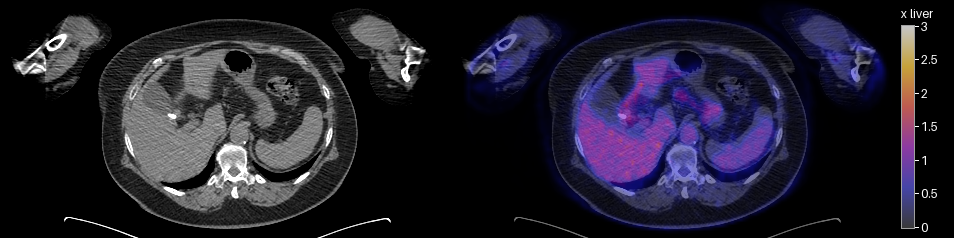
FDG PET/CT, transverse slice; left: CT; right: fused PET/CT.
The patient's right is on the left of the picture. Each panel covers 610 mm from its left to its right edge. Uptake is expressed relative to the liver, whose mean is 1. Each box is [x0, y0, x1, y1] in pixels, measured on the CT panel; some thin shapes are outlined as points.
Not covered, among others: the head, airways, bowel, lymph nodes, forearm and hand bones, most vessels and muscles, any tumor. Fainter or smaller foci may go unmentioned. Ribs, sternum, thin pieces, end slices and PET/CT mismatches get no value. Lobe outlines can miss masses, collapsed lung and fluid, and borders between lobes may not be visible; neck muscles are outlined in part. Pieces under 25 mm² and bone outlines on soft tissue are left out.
Level of the lung bases and upper abdomen.
Structures:
- Gallbladder: [141, 83, 175, 113]; mean uptake 0.3 times the liver's
- Liver: [128, 90, 225, 181] and [182, 49, 229, 102] and [146, 65, 170, 83]; here 1.0 times the whole liver's mean
- Left lower lobe: outline 315,156 306,170 294,178 280,181 269,180 256,169 253,163 267,171 283,173 298,168
- Right lower lobe: outline 212,155 213,167 206,180 197,187 175,189 165,183 181,182 195,177 208,165
- Spleen: [255, 107, 321, 168]; mean uptake 0.7 times the liver's
- Stomach: [221, 49, 275, 129]; mean uptake 0.5 times the liver's
- Aorta: [230, 126, 247, 144]; mean uptake 0.9 times the liver's
- Inferior vena cava: [212, 130, 220, 138]
- Portal and splenic vein: [180, 116, 198, 131]
- Left deep back muscles: [238, 183, 283, 202]; mean uptake 0.3 times the liver's
- Right deep back muscles: [186, 183, 230, 207]; mean uptake 0.2 times the liver's
- Left humerus: [401, 47, 420, 81]; mean uptake 0.2 times the liver's
- Right humerus: [32, 66, 43, 72]
- Vertebrae (parts of two levels): [215, 146, 254, 187] and [232, 188, 237, 198]; mean uptake 0.5 times the liver's
- Right ribs: [130, 85, 138, 98] and [124, 133, 133, 155] and [207, 175, 217, 184] and [163, 187, 184, 194]
- Left ribs: [323, 85, 328, 97] and [326, 127, 332, 145] and [295, 172, 309, 182] and [253, 175, 265, 182]